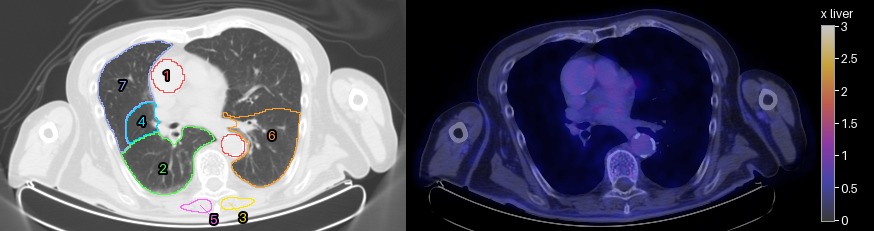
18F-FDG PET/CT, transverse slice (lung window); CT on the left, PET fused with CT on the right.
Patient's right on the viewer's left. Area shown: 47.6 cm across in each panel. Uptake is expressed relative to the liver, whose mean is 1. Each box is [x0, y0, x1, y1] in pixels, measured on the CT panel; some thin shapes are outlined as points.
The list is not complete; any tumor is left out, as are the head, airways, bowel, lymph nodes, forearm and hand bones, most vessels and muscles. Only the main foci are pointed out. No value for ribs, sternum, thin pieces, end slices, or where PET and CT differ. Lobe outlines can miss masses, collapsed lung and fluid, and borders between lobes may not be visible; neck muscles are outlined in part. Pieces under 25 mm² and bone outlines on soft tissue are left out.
The slice passes through the chest.
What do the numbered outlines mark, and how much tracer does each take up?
1: aorta, about 0.7 x liver
2: lower lobe of the right lung, about 0.3 x liver
3: left paraspinal muscles, about 0.3 x liver
4: middle lobe of the right lung
5: right paraspinal muscles, about 0.3 x liver
6: lower lobe of the left lung, about 0.2 x liver
7: upper lobe of the right lung, about 0.2 x liver
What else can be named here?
Upper lobe of the left lung: [185, 27, 302, 116]; about 0.2 x liver
Left atrium: [190, 95, 212, 120]
Pulmonary artery: [186, 61, 206, 85]; about 0.7 x liver
Left humerus: [349, 89, 366, 109]; about 0.2 x liver
Right humerus: [39, 122, 57, 142]; about 0.1 x liver
Left scapula: [296, 174, 308, 190]
Sternum: [181, 26, 207, 41]
Vertebrae (parts of two levels): [194, 150, 234, 199] and [214, 204, 218, 213]; about 0.6 x liver
Right ribs: [133, 35, 149, 41] and [93, 60, 103, 72] and [90, 83, 96, 93] and [95, 105, 103, 118] and [107, 131, 115, 148] and [123, 168, 147, 197]
Left ribs: [242, 21, 266, 33] and [293, 52, 303, 62] and [301, 74, 308, 84] and [301, 95, 307, 107] and [299, 120, 305, 135] and [285, 158, 298, 183]